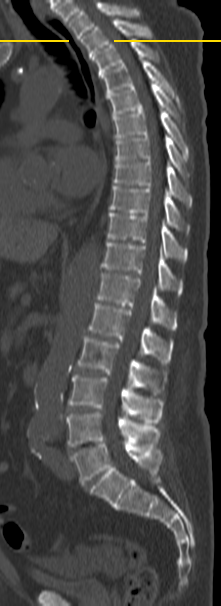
Sagittal CT along the spine; the yellow line, broken over the vertebra, marks the level of the next picture.
Level: T2.
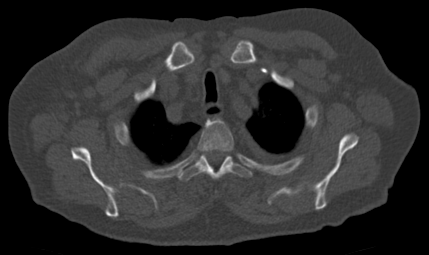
Axial CT, bone window.
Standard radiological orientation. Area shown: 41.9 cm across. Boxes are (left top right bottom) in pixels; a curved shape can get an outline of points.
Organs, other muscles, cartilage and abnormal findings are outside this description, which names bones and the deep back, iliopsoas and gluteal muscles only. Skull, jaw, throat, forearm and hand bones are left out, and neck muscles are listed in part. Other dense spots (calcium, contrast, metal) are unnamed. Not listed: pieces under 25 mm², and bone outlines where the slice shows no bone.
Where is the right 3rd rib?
Outline 195,151 194,159 173,176 149,177 143,173 170,168 187,159.
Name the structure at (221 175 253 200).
Left deep back muscles.
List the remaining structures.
Left clavicle: (230 40 256 63)
T2 vertebra: (198 120 233 150)
Right clavicle: (162 42 193 70)
Right deep back muscles: (177 174 211 204)
Left scapula: outline 348,132 357,136 357,143 343,154 339,168 327,185 323,207 315,208 313,191 304,187 300,194 274,195 281,187 301,184 302,178 308,184 318,182 334,165 339,140
Right 2nd rib: (115 123 128 145)
Right scapula: outline 77,146 88,149 92,167 104,182 114,187 120,182 132,184 145,190 149,196 122,185 121,190 114,193 118,213 108,215 106,193 92,178 86,164 72,158 71,149
Left 2nd rib: (306 106 316 127)
Right 1st rib: (135 80 154 102)
Left 3rd rib: outline 236,153 267,166 282,165 298,157 302,159 293,170 280,174 251,168 241,163
Part of T3: (178 155 251 180)
Left 1st rib: (272 72 293 88)